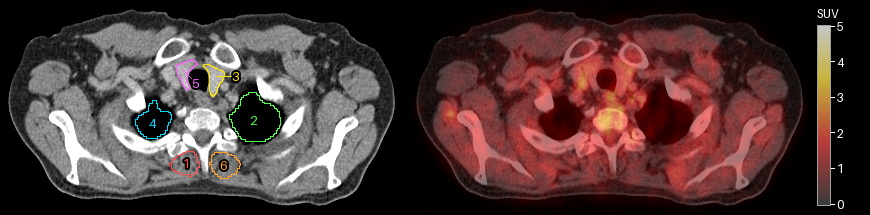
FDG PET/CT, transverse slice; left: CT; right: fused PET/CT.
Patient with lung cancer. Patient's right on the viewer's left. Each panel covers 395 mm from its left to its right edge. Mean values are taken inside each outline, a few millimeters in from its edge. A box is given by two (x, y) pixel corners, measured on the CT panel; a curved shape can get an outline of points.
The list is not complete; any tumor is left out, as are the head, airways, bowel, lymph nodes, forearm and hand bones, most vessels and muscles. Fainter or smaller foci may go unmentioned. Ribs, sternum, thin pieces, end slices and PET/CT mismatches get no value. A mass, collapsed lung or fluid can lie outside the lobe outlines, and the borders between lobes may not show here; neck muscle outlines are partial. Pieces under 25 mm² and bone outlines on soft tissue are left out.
Lower neck and top of the chest.
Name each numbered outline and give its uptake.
1: right deep back muscles, SUVmean about 1.1
2: left upper lobe, SUVmean about 0.8
3: left thyroid lobe, SUVmean about 1.9
4: right upper lobe
5: right thyroid lobe, SUVmean about 1.9
6: left deep back muscles, SUVmean about 0.9
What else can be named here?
Left clavicle: (212, 43)-(240, 68); SUVmean about 1.5
Right clavicle: (153, 38)-(187, 64); SUVmean about 1.1
Left scapula: outline (348, 117) (354, 117) (357, 124) (343, 137) (334, 162) (333, 170) (339, 183) (328, 187) (328, 172) (324, 166) (309, 175) (303, 172) (296, 180) (291, 179) (297, 170) (328, 150) (336, 125); SUVmean about 1.0
Right scapula: outline (56, 110) (69, 116) (80, 144) (90, 153) (104, 158) (114, 170) (96, 161) (92, 164) (85, 157) (77, 163) (78, 182) (67, 178) (71, 163) (64, 134) (49, 119) (50, 113); SUVmean about 1.5
Vertebrae (parts of two levels): (185, 108)-(219, 130) and (211, 132)-(236, 151) and (169, 134)-(193, 156) and (188, 142)-(213, 171); SUVmean about 2.5
Right ribs: (128, 95)-(145, 111) and (115, 128)-(181, 153)
Left ribs: (257, 80)-(282, 101) and (281, 108)-(302, 136) and (222, 129)-(236, 139)